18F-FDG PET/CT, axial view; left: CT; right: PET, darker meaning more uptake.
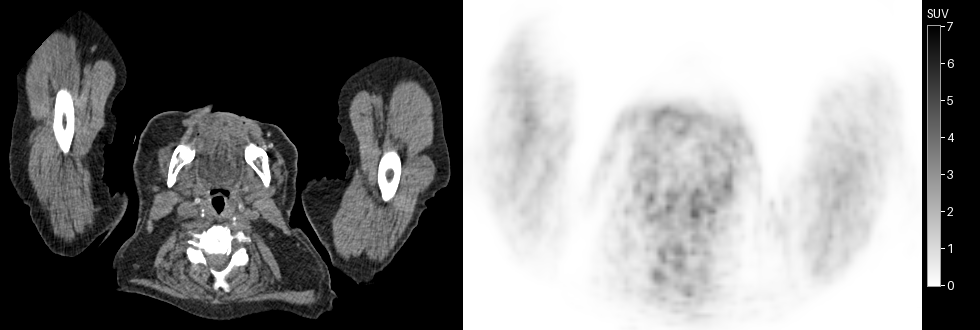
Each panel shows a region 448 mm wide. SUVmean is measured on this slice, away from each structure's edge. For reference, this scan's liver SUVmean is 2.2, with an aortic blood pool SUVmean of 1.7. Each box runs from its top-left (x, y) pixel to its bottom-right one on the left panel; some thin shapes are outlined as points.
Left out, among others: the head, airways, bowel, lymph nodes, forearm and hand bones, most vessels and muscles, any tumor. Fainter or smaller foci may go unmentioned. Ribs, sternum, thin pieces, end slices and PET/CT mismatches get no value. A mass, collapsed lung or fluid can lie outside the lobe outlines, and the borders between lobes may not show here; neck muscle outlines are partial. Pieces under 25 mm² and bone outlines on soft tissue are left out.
Level of the middle cervical spine.
Anatomy and uptake:
- Left deep back muscles (part): (231, 270) to (250, 291); SUVmean 1.7
- Left humerus: (379, 149) to (400, 199); SUVmean 1.6
- Right humerus: (54, 88) to (73, 150); SUVmean 2.1
- Cervical vertebrae (parts of three levels): (208, 225) to (224, 234) and (188, 229) to (250, 252) and (189, 249) to (204, 261) and outline (240, 249) (245, 250) (247, 261) (244, 264) (232, 264) (225, 273) (224, 280) (227, 282) (228, 291) (222, 286) (215, 289) (215, 276) (211, 270) (222, 272) (227, 269) (232, 256); SUVmean 1.9
Focal uptake at the level of the middle of the neck, left of the midline, in front of the spine, at (227, 189) to (243, 218): peak SUV 4.2 in this picture. Focal uptake at the level of the middle of the neck, right of the midline, in front of the spine, at (203, 205) to (209, 211): peak SUV 3.7 in this picture. There is a focus of increased uptake at the level of the middle of the neck, far left of the midline (peak SUV 3.6 in this picture), at (261, 181) to (267, 189).